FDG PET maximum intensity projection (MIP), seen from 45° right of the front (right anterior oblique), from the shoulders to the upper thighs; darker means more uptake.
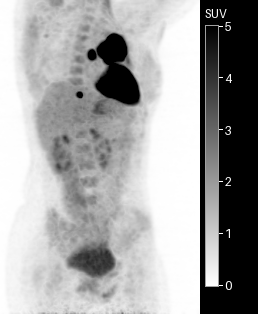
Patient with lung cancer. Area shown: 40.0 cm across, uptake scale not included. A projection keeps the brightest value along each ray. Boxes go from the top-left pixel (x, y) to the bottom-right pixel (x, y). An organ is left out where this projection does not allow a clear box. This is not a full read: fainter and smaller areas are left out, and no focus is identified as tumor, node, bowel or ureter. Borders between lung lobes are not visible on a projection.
Organs that stand out:
- Heart: (81, 50) to (142, 107); peak over SUV 5, where the scale ends
- Liver: (33, 81) to (130, 155); projected value about SUV 2.1
- Left kidney: (82, 119) to (116, 176); peak SUV 3.7 in this picture
- Right kidney: (44, 127) to (82, 183); peak SUV 4.0 in this picture
- Urinary bladder: (67, 244) to (116, 281); peak SUV 4.2 in this picture
An area of increased uptake lies in the chest, left of the midline, covering (85, 32) to (129, 65); peak over SUV 5, where the scale ends. A focus of increased uptake lies in the chest, left of the midline, at (75, 91) to (83, 98); peak over SUV 5, where the scale ends.